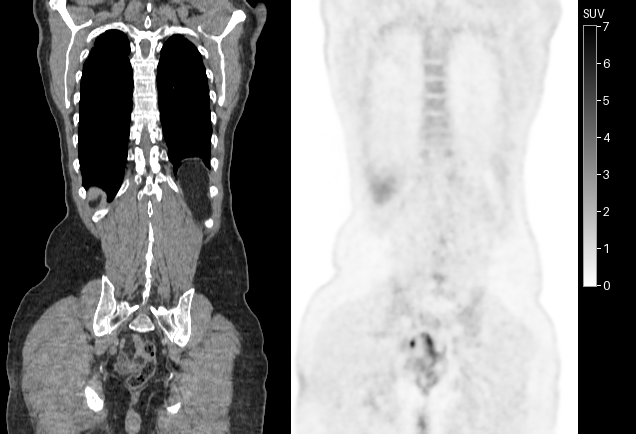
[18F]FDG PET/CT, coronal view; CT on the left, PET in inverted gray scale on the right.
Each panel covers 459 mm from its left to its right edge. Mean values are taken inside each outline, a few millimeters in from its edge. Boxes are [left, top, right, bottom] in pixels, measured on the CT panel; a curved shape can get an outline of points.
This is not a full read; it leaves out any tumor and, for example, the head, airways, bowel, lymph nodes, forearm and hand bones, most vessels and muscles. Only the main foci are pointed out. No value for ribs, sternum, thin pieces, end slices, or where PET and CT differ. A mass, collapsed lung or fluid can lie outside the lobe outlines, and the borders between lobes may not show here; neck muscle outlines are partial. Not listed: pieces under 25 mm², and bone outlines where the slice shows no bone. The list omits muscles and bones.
The plane lies in the back part of the trunk.
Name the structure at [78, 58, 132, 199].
Right lower lobe, SUVmean 0.6.
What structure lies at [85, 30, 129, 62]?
Right upper lobe, SUVmean 0.6.
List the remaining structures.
Left lower lobe: [157, 35, 210, 171]; SUVmean 0.5
Liver: [88, 188, 98, 199]
Further areas of uptake in the abdomen or pelvis: [135, 336, 142, 354] and [119, 341, 122, 345]; brightest of these: peak SUV 6.1 in this picture.